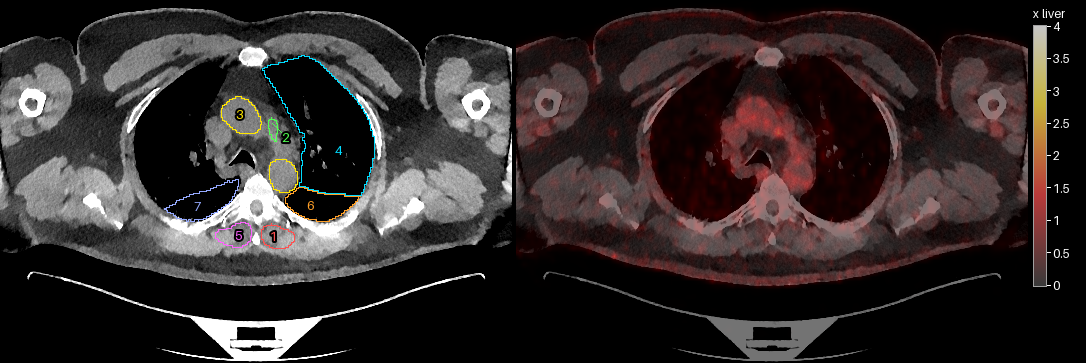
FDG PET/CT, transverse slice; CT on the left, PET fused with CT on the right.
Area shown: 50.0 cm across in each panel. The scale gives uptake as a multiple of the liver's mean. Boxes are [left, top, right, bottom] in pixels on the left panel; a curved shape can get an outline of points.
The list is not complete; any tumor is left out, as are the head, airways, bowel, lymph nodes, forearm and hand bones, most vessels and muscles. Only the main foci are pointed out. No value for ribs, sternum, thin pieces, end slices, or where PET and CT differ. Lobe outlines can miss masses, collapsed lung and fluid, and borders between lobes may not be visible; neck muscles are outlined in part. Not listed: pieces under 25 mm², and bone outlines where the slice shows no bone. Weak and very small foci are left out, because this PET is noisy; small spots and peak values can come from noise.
The slice passes through the chest.
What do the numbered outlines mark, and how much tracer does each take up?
1: left paraspinal muscles, about 0.3 x liver
2: pulmonary artery
3: aorta, about 0.9 x liver
4: upper lobe of the left lung, about 0.2 x liver
5: right paraspinal muscles, about 0.3 x liver
6: lower lobe of the left lung, about 0.2 x liver
7: lower lobe of the right lung, about 0.3 x liver
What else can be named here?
Upper lobe of the right lung: [133, 64, 226, 207]; about 0.2 x liver
Left humerus: [464, 88, 490, 118]; about 0.3 x liver
Right humerus: [18, 87, 45, 117]; about 0.2 x liver
Left scapula: outline 413,199 421,200 424,205 423,209 420,212 410,213 395,226 388,227 384,232 381,232 381,228 391,220 402,216
Right scapula: outline 90,193 97,197 106,215 110,219 120,222 122,226 116,227 99,210 90,209 84,203 84,197
Sternum: [239, 47, 266, 65]
Vertebrae (parts of two levels): [224, 174, 284, 226] and [252, 234, 258, 244]; about 0.5 x liver
Right ribs: outline 157,89 131,129 127,139 127,125 131,115 147,95 and outline 238,194 238,205 216,224 200,231 186,232 175,222 201,222 223,209
Left ribs: outline 357,95 367,103 379,128 380,154 377,162 374,134 368,117 358,102 and outline 275,196 291,212 312,222 330,223 345,219 349,214 354,216 347,225 336,231 318,233 280,211 274,204